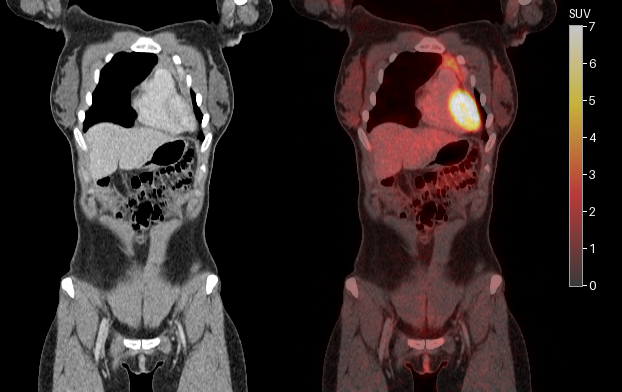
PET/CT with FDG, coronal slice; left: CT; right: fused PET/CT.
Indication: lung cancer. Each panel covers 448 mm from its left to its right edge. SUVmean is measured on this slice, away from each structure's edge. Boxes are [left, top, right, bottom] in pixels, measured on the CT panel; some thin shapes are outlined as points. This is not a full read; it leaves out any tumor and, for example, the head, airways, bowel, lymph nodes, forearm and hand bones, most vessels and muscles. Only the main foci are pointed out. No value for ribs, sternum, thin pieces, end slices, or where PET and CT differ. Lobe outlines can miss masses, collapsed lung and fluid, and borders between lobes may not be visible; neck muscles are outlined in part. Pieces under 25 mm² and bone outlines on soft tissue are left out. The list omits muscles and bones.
The plane lies in the front part of the trunk.
The liver is at [84, 122, 175, 177], SUVmean about 1.8. Right middle lobe, [84, 83, 136, 128], SUVmean about 0.5, well below the liver. The left upper lobe is at [190, 90, 202, 121] and [199, 135, 202, 138]. Right upper lobe, [99, 53, 155, 83], SUVmean about 0.5, well below the liver. Stomach, [137, 137, 186, 168], SUVmean about 0.4, well below the liver. Myocardium [167, 94, 195, 130]: peak over SUV 7, where the scale ends. Left ventricle: [176, 103, 192, 127]. Right ventricle, [133, 69, 181, 132], SUVmean about 1.8, similar to the liver. Left external iliac or femoral artery at [178, 323, 184, 342]. Right external iliac or femoral artery at [95, 319, 105, 350]. Right external iliac or femoral vein at [102, 326, 108, 342].
A focus of increased uptake lies in the chest, left of the midline, next to a left rib, at [159, 54, 175, 70]; peak SUV 3.7 in this picture.